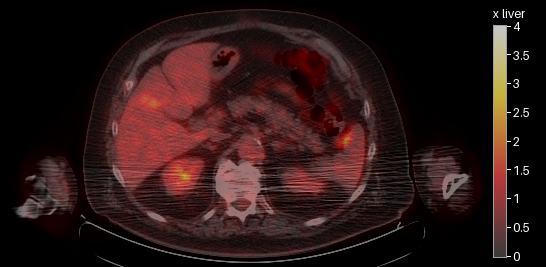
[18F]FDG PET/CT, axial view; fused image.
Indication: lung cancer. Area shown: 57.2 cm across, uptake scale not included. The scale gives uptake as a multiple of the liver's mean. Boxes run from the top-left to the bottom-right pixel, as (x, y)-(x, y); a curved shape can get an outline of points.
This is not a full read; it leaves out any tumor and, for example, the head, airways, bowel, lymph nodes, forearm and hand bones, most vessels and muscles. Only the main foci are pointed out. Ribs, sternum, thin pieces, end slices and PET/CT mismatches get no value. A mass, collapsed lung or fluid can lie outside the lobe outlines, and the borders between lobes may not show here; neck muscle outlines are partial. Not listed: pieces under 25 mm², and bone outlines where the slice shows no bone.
The slice passes through the abdomen.
Anatomy and uptake:
- Left adrenal gland: (272, 140)-(291, 150)
- Right adrenal gland: (201, 143)-(216, 150)
- Left kidney: (281, 167)-(322, 193); mean uptake 0.9 times the liver's
- Right kidney: (162, 157)-(203, 194); mean uptake 1.4 times the liver's
- Liver: (117, 42)-(218, 188); here 1.0 times the whole liver's mean
- Pancreas: outline (238, 95) (263, 97) (283, 107) (291, 113) (293, 120) (298, 120) (319, 135) (324, 144) (323, 150) (311, 150) (295, 137) (279, 132) (263, 110) (254, 109) (244, 114) (232, 115) (227, 102); mean uptake 0.5 times the liver's
- Spleen: (311, 124)-(364, 191); mean uptake 0.8 times the liver's
- Stomach: (209, 47)-(239, 80); mean uptake 0.5 times the liver's
- Aorta: (238, 136)-(262, 159); mean uptake 0.9 times the liver's
- Inferior vena cava: (209, 131)-(228, 141)
- Portal and splenic vein: (191, 117)-(214, 129)
- Left deep back muscles: (247, 217)-(294, 235); mean uptake 0.2 times the liver's
- Right deep back muscles: (191, 218)-(238, 235); mean uptake 0.3 times the liver's
- Left humerus: (443, 174)-(466, 197); mean uptake 0.2 times the liver's
- Vertebra: (217, 165)-(261, 221); mean uptake 0.6 times the liver's
- Right ribs: (112, 121)-(116, 135) and (112, 165)-(123, 185) and (146, 211)-(164, 221) and (203, 211)-(212, 219)
- Left ribs: (364, 101)-(369, 116) and (369, 143)-(374, 159) and (350, 184)-(365, 201) and (266, 205)-(273, 213) and (305, 217)-(325, 225)
Increased uptake in or close to the right kidney lies at (180, 171)-(188, 179); peak uptake 2.5 times the liver's mean.